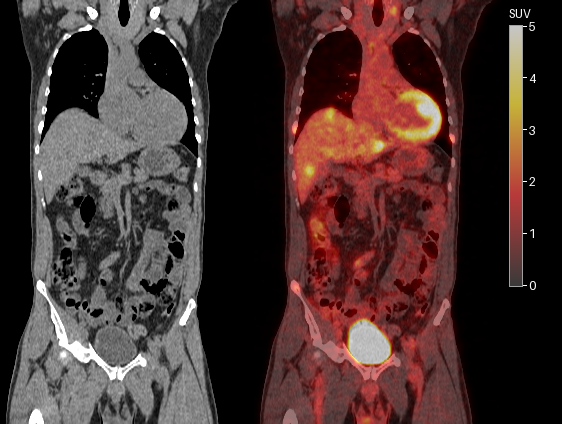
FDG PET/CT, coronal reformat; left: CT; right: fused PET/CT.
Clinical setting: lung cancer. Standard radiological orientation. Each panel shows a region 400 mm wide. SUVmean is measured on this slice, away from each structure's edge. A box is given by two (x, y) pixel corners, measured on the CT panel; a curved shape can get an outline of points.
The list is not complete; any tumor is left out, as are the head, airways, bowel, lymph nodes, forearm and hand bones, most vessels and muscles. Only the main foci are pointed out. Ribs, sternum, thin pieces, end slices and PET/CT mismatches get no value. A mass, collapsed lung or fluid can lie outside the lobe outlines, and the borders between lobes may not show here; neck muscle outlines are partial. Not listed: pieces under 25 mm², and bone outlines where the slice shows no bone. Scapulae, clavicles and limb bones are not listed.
The plane lies in the middle of the trunk.
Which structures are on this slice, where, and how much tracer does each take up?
| Structure | Location | Uptake |
|---|---|---|
| gallbladder | (76, 167)-(89, 175) | - |
| liver | (39, 109)-(141, 202) | SUVmean 2.2 |
| left lower lobe | (189, 141)-(196, 155) | - |
| right lower lobe | outline (58, 107) (69, 108) (64, 108) (63, 110) (60, 110) (56, 113) (50, 120) (45, 132) (44, 124) (46, 113) (49, 113) | - |
| right middle lobe | (46, 83)-(102, 113) | SUVmean 0.6 |
| left upper lobe | outline (149, 34) (159, 34) (168, 39) (185, 69) (188, 89) (190, 90) (190, 104) (192, 105) (192, 145) (186, 145) (182, 142) (182, 137) (188, 128) (190, 119) (185, 103) (174, 91) (158, 85) (149, 76) (144, 67) (144, 62) (139, 57) (139, 43) | SUVmean 0.4 |
| right upper lobe | (50, 30)-(107, 85) | SUVmean 0.4 |
| pancreas | (99, 171)-(129, 217) and (133, 167)-(148, 181) | SUVmean 1.4 |
| stomach | (138, 146)-(179, 175) | SUVmean 1.3 |
| myocardium | outline (156, 90) (169, 92) (183, 105) (187, 123) (182, 136) (176, 142) (144, 142) (133, 134) (131, 114) (134, 116) (138, 128) (148, 137) (167, 139) (177, 134) (181, 116) (177, 105) (170, 98) (160, 95) (149, 100) (142, 100) (146, 94) | SUVmean 3.3 |
| right atrium | (98, 92)-(129, 132) | SUVmean 1.7 |
| left ventricle | (130, 96)-(180, 138) | SUVmean 2.6 |
| aorta | (116, 77)-(135, 104) and (119, 54)-(137, 74) | SUVmean 1.6 |
| left iliac or femoral artery | (161, 366)-(167, 374) and (154, 336)-(157, 339) | - |
| right iliac or femoral artery | (98, 251)-(119, 269) and (79, 321)-(85, 327) | - |
| left iliac or femoral vein | (147, 340)-(159, 367) | SUVmean 1.3 |
| right iliac or femoral vein | (81, 328)-(87, 339) | - |
| portal and splenic vein | (118, 176)-(131, 185) and (97, 158)-(101, 162) | - |
| pulmonary artery | (127, 71)-(144, 85) | SUVmean 1.7 |
| right gluteus medius | (23, 304)-(41, 348) | SUVmean 0.6 |
| right gluteus minimus | (41, 296)-(51, 339) | SUVmean 0.7 |
| left iliopsoas | (155, 313)-(182, 369) | SUVmean 0.8 |
| right iliopsoas | outline (53, 302) (71, 315) (80, 325) (80, 331) (82, 332) (80, 339) (69, 339) and (48, 362)-(61, 380) | SUVmean 0.9 |
| left hip bone | outline (139, 353) (145, 358) (145, 365) (134, 365) (126, 371) (121, 380) (117, 378) (119, 368) (131, 362) and outline (190, 298) (193, 298) (195, 302) (194, 307) (189, 311) (184, 324) (180, 324) (180, 319) (185, 312) | SUVmean 1.2 |
| right hip bone | outline (38, 280) (44, 283) (44, 292) (60, 319) (60, 324) (68, 342) (75, 340) (84, 347) (89, 345) (101, 360) (111, 368) (115, 368) (114, 378) (110, 380) (108, 373) (93, 359) (80, 361) (70, 350) (59, 344) (56, 328) (51, 318) (50, 306) (45, 296) (36, 286) | SUVmean 1.1 |
| right ribs | (78, 26)-(91, 31) and (64, 34)-(69, 38) and (53, 49)-(57, 57) and (48, 69)-(50, 76) and (45, 88)-(49, 95) and (42, 107)-(45, 113) and (38, 122)-(42, 132) and (35, 144)-(38, 153) and (38, 171)-(41, 179) | - |
| left ribs | (154, 28)-(163, 33) and (169, 39)-(176, 46) and (182, 58)-(185, 67) and (189, 79)-(192, 85) and (191, 99)-(194, 106) and (193, 116)-(197, 125) and (195, 135)-(199, 142) and (197, 158)-(200, 166) and (194, 182)-(196, 190) | - |
There is a focus of increased uptake in the lower neck, left of the midline (peak SUV 3.1 in this picture), at (138, 8)-(140, 12).
Further areas of uptake in the abdomen or pelvis: (95, 321)-(135, 363) and (121, 143)-(128, 149); brightest of these: peak above SUV 5, the top of the scale.